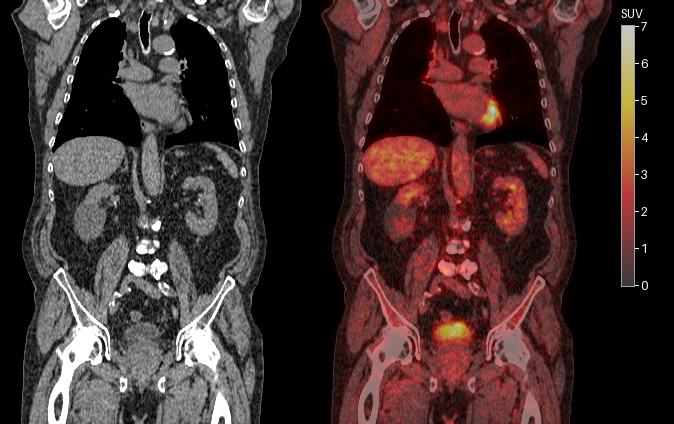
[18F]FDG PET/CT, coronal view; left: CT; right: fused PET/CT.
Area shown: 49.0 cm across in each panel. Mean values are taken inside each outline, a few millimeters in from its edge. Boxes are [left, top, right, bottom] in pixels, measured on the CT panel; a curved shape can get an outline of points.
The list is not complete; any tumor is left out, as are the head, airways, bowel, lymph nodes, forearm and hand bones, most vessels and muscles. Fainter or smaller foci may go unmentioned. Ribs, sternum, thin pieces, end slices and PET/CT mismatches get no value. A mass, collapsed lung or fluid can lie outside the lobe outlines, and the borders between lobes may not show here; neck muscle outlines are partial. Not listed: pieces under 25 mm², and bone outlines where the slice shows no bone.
The plane lies in the middle of the trunk.
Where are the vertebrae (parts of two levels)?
At [148, 248, 153, 252] and [136, 250, 146, 252] and [135, 263, 144, 269] and [128, 265, 141, 273] and [151, 265, 166, 277].
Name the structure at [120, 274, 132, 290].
Right common iliac vein.
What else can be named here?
Left iliac vein: [133, 278, 160, 297] and [172, 308, 177, 318]; SUVmean about 1.6, below the liver
Left ribs: [188, 15, 196, 22] and [208, 26, 213, 33] and [220, 43, 225, 50] and [224, 60, 230, 68] and [229, 79, 234, 87] and [231, 98, 235, 108] and [235, 118, 240, 128] and [239, 141, 244, 151] and [241, 167, 245, 175] and [238, 197, 242, 207]
Spleen: outline 204,143 216,144 220,150 226,152 237,169 235,177 222,164 222,161 217,157 217,152; SUVmean about 1.6, below the liver
Myocardium: [175, 109, 185, 127]; peak over SUV 7, where the scale ends
Right iliac artery: [109, 293, 121, 307]
Left inferior pubic (ischiopubic) ramus: [157, 377, 164, 391]
Left ilium and acetabulum: outline 226,276 230,276 234,284 219,302 219,307 208,325 210,330 209,339 194,337 185,346 182,344 180,357 177,359 175,341 179,330 193,321 215,299 224,284; SUVmean about 1.5
Left atrium: [128, 83, 176, 121]; SUVmean about 1.9, below the liver
Aorta: [142, 135, 160, 196] and [152, 36, 174, 52]; SUVmean about 2.0, below the liver
Right iliac vein: [109, 304, 117, 314]
Liver: [54, 137, 125, 185]; SUVmean about 2.9
Right middle lobe: [72, 68, 120, 91]; SUVmean about 0.4, well below the liver
Left femur: [184, 336, 219, 380] and [211, 390, 230, 423]; SUVmean about 0.7
Pulmonary artery: [120, 62, 151, 80] and [159, 58, 176, 72]; SUVmean about 1.8, below the liver
Urinary bladder: [125, 323, 158, 342]; peak SUV 6.4 in this picture
Left iliopsoas: outline 173,244 176,244 185,255 196,298 209,293 217,281 221,280 221,288 216,297 193,320 185,325 181,325 179,322 180,306 170,260 170,251 and [208, 371, 214, 380]; SUVmean about 1.2
Portal and splenic vein: [208, 165, 212, 170]
Right adrenal gland: [121, 156, 127, 172]
Right lower lobe: [53, 90, 139, 149]; SUVmean about 0.4, well below the liver
Right iliopsoas: outline 119,236 122,236 125,242 125,258 106,304 104,318 102,322 98,322 79,301 68,280 69,278 81,289 92,293 95,288 100,261 105,251; SUVmean about 1.3
Right gluteus medius: [37, 291, 58, 340]; SUVmean about 1.3
Left lower lobe: [166, 81, 238, 147]; SUVmean about 0.3, well below the liver
Right scapula: [48, 0, 70, 29] and [76, 0, 85, 5]; SUVmean about 0.6
Right inferior pubic (ischiopubic) ramus: [120, 377, 127, 391]
Left humerus: [242, 0, 268, 22]; SUVmean about 0.6
Left clavicle: [195, 0, 204, 3]
Left thyroid lobe: [153, 13, 157, 22]
Left kidney: [182, 176, 217, 235]; SUVmean about 2.4, below the liver
Right ilium and acetabulum: outline 58,268 64,270 64,277 80,305 88,311 95,321 106,328 109,336 109,359 105,355 103,345 101,344 100,348 96,340 90,337 76,337 74,328 78,323 71,309 67,293 53,277; SUVmean about 1.6
Left gluteus medius: [229, 293, 245, 335]; SUVmean about 1.0
Left upper lobe: [171, 19, 226, 95]; SUVmean about 0.4, well below the liver
Right humerus: [42, 0, 63, 16]; SUVmean about 0.4
Right femur: [48, 334, 100, 423]; SUVmean about 0.8
Right ribs: [109, 11, 118, 16] and [92, 21, 99, 27] and [81, 36, 86, 42] and [73, 56, 78, 65] and [67, 75, 72, 83] and [64, 94, 68, 102] and [55, 113, 61, 123] and [49, 137, 54, 145] and [49, 163, 52, 172] and [49, 189, 52, 200]
Left iliac artery: [158, 281, 176, 295]; SUVmean about 1.6, below the liver
Left adrenal gland: [171, 165, 176, 177]
Right upper lobe: [76, 19, 125, 70]; SUVmean about 0.4, well below the liver
Right gluteus minimus: [57, 285, 71, 335]; SUVmean about 1.0
Left gluteus minimus: [215, 298, 230, 339]; SUVmean about 0.9
Stomach: [175, 150, 184, 155]
Right kidney: [75, 182, 114, 239]; SUVmean about 1.6, below the liver
On PET there is increased uptake at [200, 186, 203, 188], in or next to the left kidney (peak SUV 4.9 in this picture).